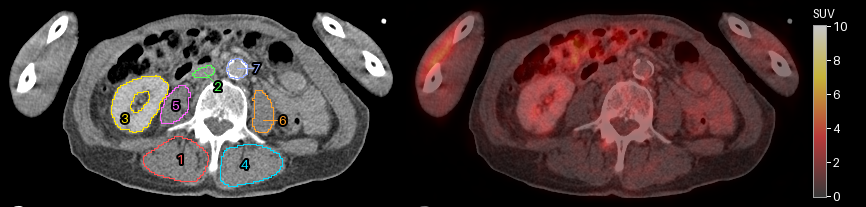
FDG PET/CT, axial view; CT on the left, PET fused with CT on the right.
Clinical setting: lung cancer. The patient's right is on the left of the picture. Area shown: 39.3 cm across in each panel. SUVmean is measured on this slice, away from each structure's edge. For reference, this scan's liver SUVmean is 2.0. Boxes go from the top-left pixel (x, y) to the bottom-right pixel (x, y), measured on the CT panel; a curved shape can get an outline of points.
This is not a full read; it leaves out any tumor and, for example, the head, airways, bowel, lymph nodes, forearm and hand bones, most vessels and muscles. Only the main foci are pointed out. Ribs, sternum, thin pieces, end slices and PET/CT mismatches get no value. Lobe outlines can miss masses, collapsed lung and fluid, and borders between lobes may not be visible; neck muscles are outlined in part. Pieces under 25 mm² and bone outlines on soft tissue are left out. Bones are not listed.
Abdominal level.
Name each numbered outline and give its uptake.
1: right deep back muscles, SUVmean about 0.9
2: inferior vena cava
3: right kidney, SUVmean about 2.5, above the liver
4: left deep back muscles, SUVmean about 1.0
5: right psoas, SUVmean about 0.9
6: left psoas, SUVmean about 1.2
7: aorta, SUVmean about 1.5, below the liver
There is a focus of increased uptake in or next to an elbow, forearm or hand (peak SUV 4.9 in this picture), at (22, 42) to (43, 70).
There is also increased uptake at (165, 37) to (182, 63) (peak SUV 4.6 in this picture).